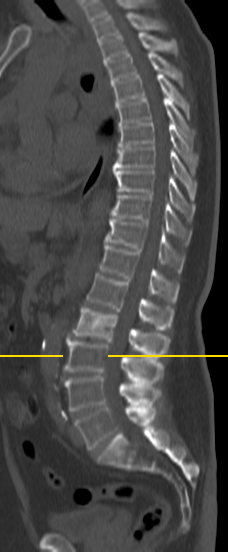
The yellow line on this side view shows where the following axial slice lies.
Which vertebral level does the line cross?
The line runs through the body of L3.
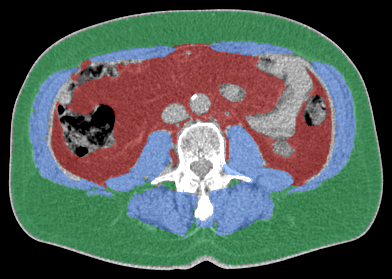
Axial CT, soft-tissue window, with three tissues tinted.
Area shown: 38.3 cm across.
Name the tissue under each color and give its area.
Blue: skeletal muscle, 148 cm²
Green: subcutaneous fat, 309 cm²
Red: visceral fat, 170 cm²